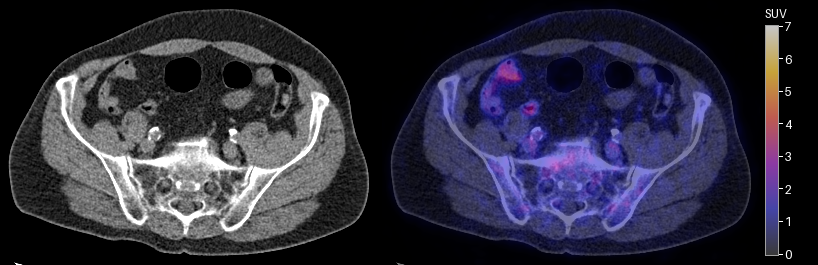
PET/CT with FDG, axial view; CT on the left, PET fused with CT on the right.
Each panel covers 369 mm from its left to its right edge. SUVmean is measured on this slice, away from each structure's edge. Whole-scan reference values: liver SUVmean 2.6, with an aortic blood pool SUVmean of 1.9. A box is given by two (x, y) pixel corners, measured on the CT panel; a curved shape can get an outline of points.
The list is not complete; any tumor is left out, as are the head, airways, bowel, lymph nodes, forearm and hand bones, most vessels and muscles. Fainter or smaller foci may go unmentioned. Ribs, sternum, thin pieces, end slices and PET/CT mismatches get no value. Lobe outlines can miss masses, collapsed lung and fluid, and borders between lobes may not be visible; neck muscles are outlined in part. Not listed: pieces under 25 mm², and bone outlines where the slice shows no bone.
The slice passes through the pelvis.
The left iliac artery is at (230, 129)-(239, 142). Right iliac artery: (148, 126)-(159, 139). Left iliac vein at (222, 142)-(238, 158). Right iliac vein at (140, 139)-(153, 152). Left deep back muscles, (193, 219)-(218, 238), SUVmean 0.7. The right deep back muscles are at (150, 211)-(179, 236), SUVmean 0.9. The left gluteus maximus is at (239, 200)-(316, 238), SUVmean 0.6. Right gluteus maximus (60, 182)-(122, 225): SUVmean 0.6. Left gluteus medius outline (330, 117) (335, 117) (340, 123) (343, 152) (329, 181) (320, 189) (269, 209) (259, 209) (260, 199) (271, 186) (298, 168) (321, 145): SUVmean 0.6. Right gluteus medius (40, 111)-(112, 193): SUVmean 0.5. The left iliopsoas is at (240, 100)-(312, 165), SUVmean 0.8. Right iliopsoas (73, 102)-(146, 153): SUVmean 0.8. Left ilium, outline (314, 91) (324, 94) (329, 101) (321, 113) (320, 127) (312, 147) (270, 182) (241, 225) (225, 230) (220, 220) (230, 212) (234, 200) (247, 187) (254, 166) (275, 168) (298, 154) (310, 138) (311, 93), SUVmean 1.4. The right ilium is at outline (70, 74) (78, 77) (73, 91) (73, 121) (84, 138) (97, 148) (111, 156) (126, 157) (127, 176) (138, 194) (143, 213) (146, 213) (141, 224) (127, 218) (102, 160) (71, 132) (63, 118) (62, 99) (56, 83), SUVmean 1.3. The sacrum is at (128, 140)-(249, 232), SUVmean 1.4.